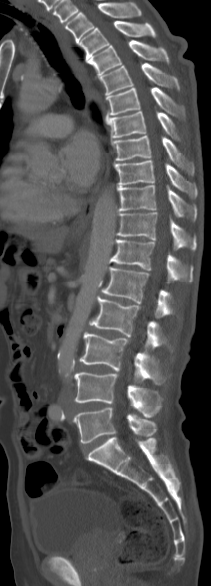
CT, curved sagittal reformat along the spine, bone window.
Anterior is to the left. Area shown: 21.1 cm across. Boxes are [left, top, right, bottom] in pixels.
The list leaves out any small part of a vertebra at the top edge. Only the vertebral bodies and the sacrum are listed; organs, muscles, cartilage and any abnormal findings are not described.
[{"structure": "T1", "location": "[54, 0, 75, 19] (cut by the top edge)"}, {"structure": "T2", "location": "[67, 14, 90, 38]"}, {"structure": "T3", "location": "[81, 30, 105, 53]"}, {"structure": "T4", "location": "[90, 48, 119, 71]"}, {"structure": "T5", "location": "[103, 68, 131, 91]"}, {"structure": "T6", "location": "[109, 91, 139, 113]"}, {"structure": "T7", "location": "[110, 113, 145, 136]"}, {"structure": "T8", "location": "[115, 138, 150, 160]"}, {"structure": "T9", "location": "[118, 162, 152, 184]"}, {"structure": "T10", "location": "[120, 186, 155, 209]"}, {"structure": "T11", "location": "[120, 213, 155, 236]"}, {"structure": "T12", "location": "[114, 240, 152, 267]"}, {"structure": "L1", "location": "[106, 269, 147, 301]"}, {"structure": "L2", "location": "[95, 300, 136, 334]"}, {"structure": "L3", "location": "[83, 335, 125, 368]"}, {"structure": "L4", "location": "[76, 372, 114, 402]"}, {"structure": "L5", "location": "[75, 408, 113, 442]"}, {"structure": "sacrum and coccyx", "location": "[87, 437, 184, 563]"}]